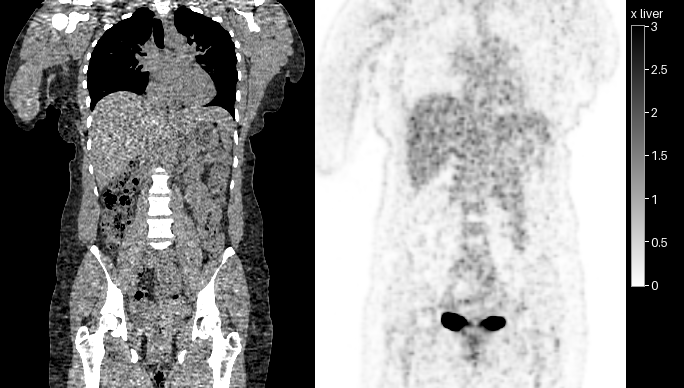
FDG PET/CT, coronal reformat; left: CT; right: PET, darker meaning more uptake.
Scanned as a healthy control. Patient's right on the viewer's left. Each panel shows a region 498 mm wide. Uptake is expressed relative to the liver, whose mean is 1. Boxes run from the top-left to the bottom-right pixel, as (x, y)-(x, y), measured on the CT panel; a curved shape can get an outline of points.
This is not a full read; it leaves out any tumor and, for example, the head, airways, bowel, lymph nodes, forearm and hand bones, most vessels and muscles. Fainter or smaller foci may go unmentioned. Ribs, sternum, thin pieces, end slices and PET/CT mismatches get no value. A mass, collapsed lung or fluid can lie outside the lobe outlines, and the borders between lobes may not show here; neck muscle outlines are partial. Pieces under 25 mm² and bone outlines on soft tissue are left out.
The plane lies in the middle of the trunk.
The left adrenal gland is at (179, 151)-(183, 159). Liver, (91, 94)-(167, 191) and (178, 110)-(228, 123), mean uptake on this slice 1.1 times the whole liver's mean. Left lower lobe, (208, 83)-(235, 119), mean uptake 0.2 times the liver's. Right lower lobe (87, 73)-(147, 110): mean uptake 0.2 times the liver's. Right middle lobe (87, 63)-(146, 82): mean uptake 0.2 times the liver's. Left upper lobe, (174, 9)-(237, 85), mean uptake 0.2 times the liver's. The right upper lobe is at (89, 10)-(152, 66), mean uptake 0.2 times the liver's. The pancreas is at (186, 146)-(198, 156). The spleen is at (219, 127)-(231, 150), mean uptake 0.8 times the liver's. Stomach (181, 122)-(218, 151): mean uptake 0.9 times the liver's. The myocardium is at outline (192, 69) (202, 69) (207, 72) (215, 86) (215, 93) (212, 99) (200, 106) (188, 106) (178, 100) (178, 97) (190, 101) (203, 100) (210, 90) (208, 82) (203, 75) (190, 74). Left atrium (153, 60)-(188, 94): mean uptake 0.9 times the liver's. Right atrium (149, 82)-(165, 97): mean uptake 0.8 times the liver's. The left ventricle is at (180, 75)-(209, 100), mean uptake 0.8 times the liver's. Aorta (162, 135)-(176, 169) and (165, 37)-(185, 47): mean uptake 0.9 times the liver's. The left iliac artery is at (181, 271)-(187, 285). Right iliac artery at (140, 258)-(151, 265) and (131, 277)-(134, 283). The left iliac vein is at (159, 247)-(174, 261) and (184, 286)-(189, 296). Right iliac vein: (145, 247)-(152, 260) and (131, 284)-(132, 290). Inferior vena cava, (139, 133)-(155, 176) and (148, 94)-(165, 113), mean uptake 1.0 times the liver's. Pulmonary artery, (142, 51)-(170, 62) and (175, 45)-(189, 55), mean uptake 0.9 times the liver's. Left gluteus medius (219, 256)-(246, 330): mean uptake 0.2 times the liver's. Right gluteus medius (71, 253)-(99, 328): mean uptake 0.2 times the liver's. Left gluteus minimus, (215, 283)-(228, 327), mean uptake 0.2 times the liver's. Right gluteus minimus, outline (101, 277) (104, 278) (106, 286) (104, 302) (95, 320) (89, 323) (97, 302), mean uptake 0.3 times the liver's. Left iliopsoas outline (175, 193) (179, 195) (183, 213) (195, 233) (200, 253) (200, 268) (202, 269) (208, 261) (213, 261) (219, 256) (220, 258) (218, 265) (207, 278) (205, 286) (198, 292) (194, 292) (191, 289) (178, 263) (172, 226) (174, 214) (170, 205): mean uptake 0.2 times the liver's. The right iliopsoas is at (100, 196)-(146, 292), mean uptake 0.2 times the liver's. The left ilium and acetabulum are at outline (229, 247) (233, 250) (233, 254) (217, 271) (213, 281) (213, 302) (218, 310) (217, 318) (200, 317) (196, 321) (195, 327) (198, 331) (199, 329) (203, 331) (205, 337) (196, 336) (195, 339) (192, 339) (192, 327) (196, 317) (198, 294) (219, 267) (225, 250), mean uptake 0.6 times the liver's. Left inferior pubic (ischiopubic) ramus and ischium at (178, 350)-(184, 362). Right ilium and acetabulum outline (91, 246) (96, 247) (99, 260) (105, 266) (111, 282) (121, 294) (126, 339) (114, 334) (115, 329) (119, 326) (119, 321) (115, 320) (111, 315) (102, 315) (100, 312) (106, 301) (107, 281) (103, 269) (90, 251): mean uptake 0.5 times the liver's. Right inferior pubic (ischiopubic) ramus and ischium: (131, 350)-(137, 362). Right clavicle, (72, 0)-(91, 6), mean uptake 0.6 times the liver's. The left femur is at (200, 315)-(240, 387), mean uptake 0.4 times the liver's. Right femur (75, 313)-(116, 387): mean uptake 0.5 times the liver's. Right humerus, (51, 12)-(67, 30), mean uptake 0.7 times the liver's. Left scapula (236, 10)-(258, 31) and (254, 0)-(263, 6): mean uptake 0.4 times the liver's. Right scapula, (65, 7)-(88, 33) and (59, 0)-(70, 5), mean uptake 0.6 times the liver's. The vertebrae (parts of 7 levels) are at (154, 0)-(163, 0) and (156, 3)-(167, 12) and (156, 168)-(160, 170) and (149, 176)-(168, 192) and (147, 198)-(170, 214) and (147, 220)-(171, 236) and (150, 243)-(169, 248), mean uptake 0.9 times the liver's. Right ribs at (121, 15)-(130, 18) and (104, 25)-(111, 28) and (92, 41)-(96, 46) and (87, 53)-(90, 59) and (84, 66)-(86, 74) and (82, 82)-(85, 87) and (86, 98)-(89, 106) and (87, 116)-(90, 126) and (87, 139)-(89, 148) and (89, 165)-(92, 173) and (95, 187)-(97, 195). Left ribs at (191, 7)-(202, 14) and (213, 18)-(221, 21) and (229, 31)-(232, 36) and (235, 42)-(238, 47) and (237, 53)-(239, 60) and (238, 72)-(240, 80) and (236, 91)-(239, 100) and (235, 110)-(237, 121) and (234, 132)-(237, 144) and (234, 157)-(236, 167) and (230, 180)-(233, 188).
There is also increased uptake at (126, 312)-(155, 331) and (163, 316)-(189, 330) (highest among them: peak above 3 times the liver's mean, the top of the scale).